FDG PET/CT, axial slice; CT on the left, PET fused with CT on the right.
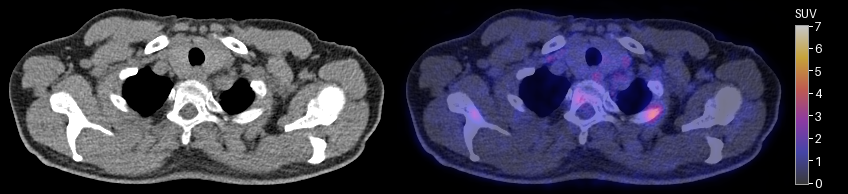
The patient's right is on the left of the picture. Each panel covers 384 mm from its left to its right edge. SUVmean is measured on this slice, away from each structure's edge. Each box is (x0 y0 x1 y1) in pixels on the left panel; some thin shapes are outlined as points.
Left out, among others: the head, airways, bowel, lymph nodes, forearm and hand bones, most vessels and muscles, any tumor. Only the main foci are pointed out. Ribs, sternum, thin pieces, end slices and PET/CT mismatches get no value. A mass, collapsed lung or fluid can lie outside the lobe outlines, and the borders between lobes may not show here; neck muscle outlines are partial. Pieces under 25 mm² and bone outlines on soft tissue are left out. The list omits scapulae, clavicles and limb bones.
The slice passes through the thoracic inlet.
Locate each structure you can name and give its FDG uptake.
| Structure | Location | Uptake |
|---|---|---|
| left upper lobe | (222 82 252 113) | - |
| right upper lobe | (124 69 171 114) | SUVmean 0.6 |
| left deep back muscles | (193 123 218 147) | SUVmean 0.8 |
| right deep back muscles | (153 122 180 145) | SUVmean 0.7 |
| vertebrae (parts of two levels) | (183 81 207 93) and outline 177,90 201,97 207,112 221,119 222,124 205,119 194,124 189,132 183,132 183,128 167,116 173,110 and (182 133 189 143) | - |
| right ribs | (119 69 137 79) and (169 90 174 100) and (112 95 128 110) | - |
| left ribs | (250 82 265 96) and (206 94 222 111) and (233 109 260 122) | - |